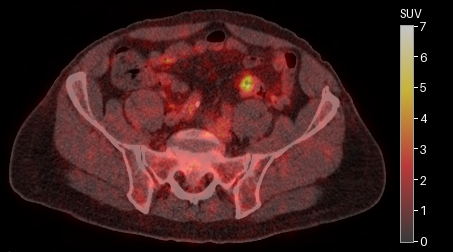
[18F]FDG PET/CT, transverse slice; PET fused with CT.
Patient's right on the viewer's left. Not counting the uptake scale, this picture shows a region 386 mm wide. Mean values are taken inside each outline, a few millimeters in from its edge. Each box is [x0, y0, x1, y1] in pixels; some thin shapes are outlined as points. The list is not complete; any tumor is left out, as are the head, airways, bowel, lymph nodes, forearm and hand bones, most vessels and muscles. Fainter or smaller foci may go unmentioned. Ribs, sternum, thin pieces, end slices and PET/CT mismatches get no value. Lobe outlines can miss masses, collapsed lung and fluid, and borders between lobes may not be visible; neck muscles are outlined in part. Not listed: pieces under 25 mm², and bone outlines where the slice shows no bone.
Pelvis.
On this slice:
- Left iliac artery: [223, 106, 230, 122]
- Right common iliac artery: [183, 92, 201, 113]
- Left iliac vein: [206, 120, 231, 140]; SUVmean 2.7
- Right common iliac vein: [165, 112, 181, 127]
- Left deep back muscles: [199, 197, 230, 220]; SUVmean 1.1
- Right deep back muscles: [154, 194, 188, 219]; SUVmean 0.8
- Left gluteus maximus: [260, 188, 318, 217]; SUVmean 0.7
- Right gluteus maximus: [65, 169, 127, 208]; SUVmean 0.7
- Left gluteus medius: [263, 118, 342, 193]; SUVmean 1.0
- Right gluteus medius: [54, 100, 127, 185]; SUVmean 0.9
- Left iliacus: outline 312,98 318,100 318,108 304,131 267,150 254,148 255,141 270,135 282,118 295,117; SUVmean 0.9
- Left psoas: [232, 100, 270, 139]; SUVmean 0.9
- Right iliopsoas: [88, 84, 162, 142]; SUVmean 1.2
- Left ilium: outline 326,88 338,98 336,113 315,133 271,160 259,184 259,207 245,216 235,217 234,188 248,171 252,155 276,151 298,138 316,116; SUVmean 1.5
- Right ilium: outline 80,71 85,72 88,103 94,116 118,140 139,144 142,165 153,181 147,213 129,200 129,175 122,152 78,111 69,96 66,80 69,75; SUVmean 1.3
- Sacrum: [142, 146, 250, 204]; SUVmean 2.0
- Vertebra: [177, 129, 216, 140]
Further areas of uptake in the abdomen or pelvis: [242, 76, 250, 89]; peak SUV 5.8 in this picture.